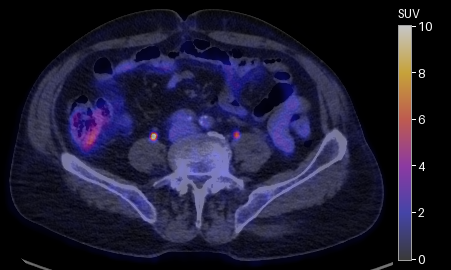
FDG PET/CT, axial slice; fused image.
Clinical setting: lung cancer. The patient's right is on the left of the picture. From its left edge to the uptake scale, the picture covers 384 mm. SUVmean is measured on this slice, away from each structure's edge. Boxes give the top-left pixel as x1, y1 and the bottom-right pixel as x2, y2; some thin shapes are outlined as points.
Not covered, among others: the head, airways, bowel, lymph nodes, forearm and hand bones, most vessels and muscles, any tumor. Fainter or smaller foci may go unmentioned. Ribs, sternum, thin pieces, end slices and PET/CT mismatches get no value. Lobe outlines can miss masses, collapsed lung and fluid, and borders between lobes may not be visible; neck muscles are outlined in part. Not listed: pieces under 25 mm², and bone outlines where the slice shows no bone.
The slice passes through the pelvis.
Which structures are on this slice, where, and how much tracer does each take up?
The left common iliac artery is at x1=199 y1=115 x2=213 y2=127. Right common iliac artery at x1=171 y1=110 x2=194 y2=122. Left common iliac vein at x1=184 y1=124 x2=197 y2=132. The right common iliac vein is at x1=169 y1=124 x2=184 y2=140. Left deep back muscles, x1=205 y1=201 x2=231 y2=241, SUVmean 0.7. Right deep back muscles, x1=158 y1=196 x2=193 y2=239, SUVmean 0.6. The left gluteus maximus is at x1=259 y1=223 x2=293 y2=234. Left gluteus medius x1=263 y1=162 x2=346 y2=217: SUVmean 0.6. The right gluteus medius is at outline 64,173 119,197 131,207 133,215 123,215 84,198 63,182 61,176, SUVmean 0.6. The left psoas is at x1=232 y1=134 x2=267 y2=170, SUVmean 0.6. The left iliacus is at outline 315,147 312,159 302,170 276,181 267,181 272,176 293,168. The right psoas is at x1=129 y1=138 x2=163 y2=170, SUVmean 0.5. The left ilium is at outline 334,129 346,143 342,157 275,197 237,232 235,213 248,201 251,193 300,174 315,157 326,135, SUVmean 1.1. Right ilium, outline 64,152 98,174 139,190 155,210 155,220 143,219 119,195 68,170 62,162, SUVmean 1.3. The vertebrae (parts of two levels) are at outline 210,145 227,150 227,171 242,185 217,191 207,187 202,200 200,226 197,227 194,188 202,188 212,176 187,174 188,182 178,190 169,184 155,186 154,183 175,171 175,158 179,152 and x1=180 y1=186 x2=186 y2=193, SUVmean 1.4.
There is increased uptake outside the named organs at x1=86 y1=128 x2=96 y2=146 (peak SUV 5.3 in this picture). Uptake is also increased at x1=150 y1=132 x2=156 y2=140 and x1=234 y1=132 x2=238 y2=137 (highest among them: peak above SUV 10, the top of the scale).